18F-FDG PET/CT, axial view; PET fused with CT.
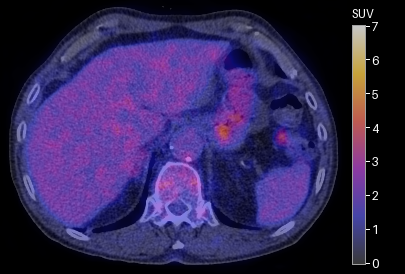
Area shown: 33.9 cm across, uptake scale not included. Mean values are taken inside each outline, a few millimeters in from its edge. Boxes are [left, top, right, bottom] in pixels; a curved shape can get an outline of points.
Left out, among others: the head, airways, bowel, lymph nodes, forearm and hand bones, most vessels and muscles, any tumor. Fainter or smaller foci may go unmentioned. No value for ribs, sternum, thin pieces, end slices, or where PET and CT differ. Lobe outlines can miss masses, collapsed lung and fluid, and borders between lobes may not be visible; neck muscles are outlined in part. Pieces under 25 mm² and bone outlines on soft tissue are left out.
Level of the lung bases and upper abdomen.
[{"structure": "right adrenal", "location": "[132, 151, 143, 176]"}, {"structure": "liver", "location": "[24, 39, 229, 224]", "uptake": "mean SUV 2.2"}, {"structure": "lower lobe of the left lung", "location": "[218, 213, 234, 226]"}, {"structure": "lower lobe of the right lung", "location": "outline 145,194 143,210 134,221 115,229 96,230 114,225 119,220 129,216 138,209 139,203"}, {"structure": "spleen", "location": "[255, 163, 309, 226]", "uptake": "mean SUV 1.9"}, {"structure": "stomach with its contents", "location": "[195, 46, 268, 149]", "uptake": "mean SUV 2.1; within 1 cm of its outline or inside it: SUV up to 4.3 here"}, {"structure": "aorta", "location": "[170, 130, 201, 158]", "uptake": "mean SUV 1.9"}, {"structure": "IVC", "location": "[141, 126, 158, 141]"}, {"structure": "left paraspinal muscles", "location": "[182, 228, 254, 253]", "uptake": "mean SUV 0.8"}, {"structure": "right paraspinal muscles", "location": "[105, 225, 171, 252]", "uptake": "mean SUV 0.8"}, {"structure": "vertebrae (parts of two levels)", "location": "[153, 160, 203, 227] and [173, 240, 183, 247]", "uptake": "mean SUV 2.2"}, {"structure": "right ribs", "location": "[27, 83, 40, 102] and [18, 120, 26, 139] and [24, 174, 34, 198] and [140, 198, 154, 221] and [65, 228, 87, 239]"}, {"structure": "left ribs", "location": "[281, 60, 297, 77] and [305, 91, 315, 109] and [318, 123, 326, 138] and [316, 168, 324, 192] and [201, 203, 218, 226] and [273, 222, 294, 235]"}]